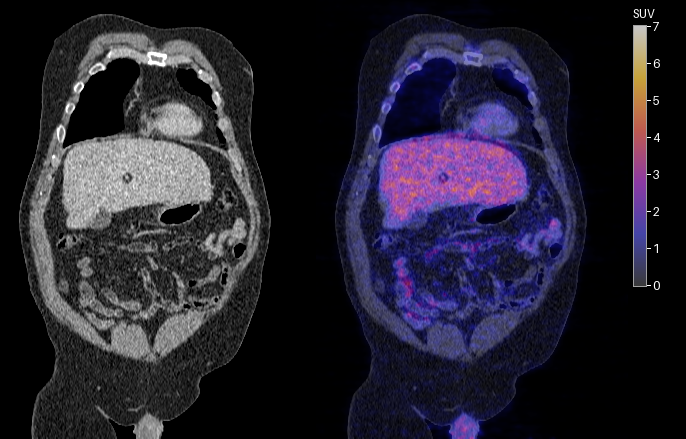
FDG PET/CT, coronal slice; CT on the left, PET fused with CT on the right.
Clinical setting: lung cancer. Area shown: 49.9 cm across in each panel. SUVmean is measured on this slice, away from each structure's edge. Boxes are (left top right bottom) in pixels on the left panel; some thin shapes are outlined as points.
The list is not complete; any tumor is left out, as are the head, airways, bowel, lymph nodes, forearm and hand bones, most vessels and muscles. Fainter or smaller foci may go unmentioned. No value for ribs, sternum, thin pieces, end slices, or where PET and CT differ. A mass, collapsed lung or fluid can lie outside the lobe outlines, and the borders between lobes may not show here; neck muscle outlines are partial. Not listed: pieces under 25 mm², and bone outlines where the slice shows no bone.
The plane lies in the front part of the trunk.
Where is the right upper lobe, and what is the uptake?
At (80 60 138 98); SUVmean 0.6.
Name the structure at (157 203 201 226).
Stomach, SUVmean 0.5.
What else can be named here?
Left upper lobe: (177 71 213 108) and (218 131 220 138); SUVmean 0.4
Right ribs: (107 54 109 57) and (90 64 105 74) and (75 83 83 91) and (66 103 74 112) and (57 126 64 140)
Gallbladder: (90 208 111 228); SUVmean 1.1
Liver: (63 137 210 228); SUVmean 2.7 outside the focus
Sternum: (147 51 165 67)
Right middle lobe: (63 94 125 145); SUVmean 0.4
Left rib: (214 98 219 104)
Right ventricle: (150 101 201 136); SUVmean 1.3
There is a focus of increased uptake in the liver (peak SUV 4.3 in this picture), at (153 188 159 194).